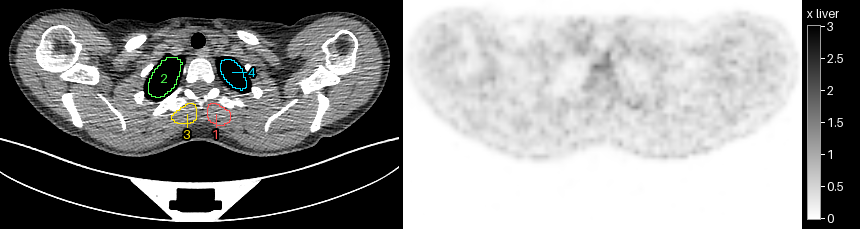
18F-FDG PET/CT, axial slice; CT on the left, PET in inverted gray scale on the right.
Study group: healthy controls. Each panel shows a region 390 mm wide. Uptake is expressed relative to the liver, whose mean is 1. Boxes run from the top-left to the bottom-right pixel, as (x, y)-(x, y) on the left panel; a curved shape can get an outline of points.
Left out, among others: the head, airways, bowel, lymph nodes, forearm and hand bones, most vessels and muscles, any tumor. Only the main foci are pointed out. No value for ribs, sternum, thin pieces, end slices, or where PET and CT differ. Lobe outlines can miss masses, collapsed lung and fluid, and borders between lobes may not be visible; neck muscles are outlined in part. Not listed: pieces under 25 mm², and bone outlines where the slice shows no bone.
The slice passes through the thoracic inlet.
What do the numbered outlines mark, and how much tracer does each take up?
1: left paraspinal muscles, about 0.4 x liver
2: upper lobe of the right lung
3: right paraspinal muscles, about 0.5 x liver
4: upper lobe of the left lung
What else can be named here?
Left lobe of the thyroid: (197, 29)-(211, 37)
Right lobe of the thyroid: (185, 29)-(196, 36)
Left clavicle: (237, 31)-(258, 45)
Right clavicle: (125, 35)-(145, 51)
Left humerus: (321, 30)-(357, 76); about 0.4 x liver
Right humerus: (36, 25)-(81, 72); about 0.4 x liver
Left scapula: outline (322, 63) (340, 78) (337, 83) (322, 89) (329, 105) (318, 128) (311, 131) (317, 100) (314, 96) (304, 96) (299, 81) and (267, 99)-(297, 124); about 0.6 x liver
Right scapula: (59, 62)-(98, 85) and (61, 93)-(82, 126) and (105, 100)-(123, 125); about 0.6 x liver
Vertebrae (parts of two levels): (187, 60)-(213, 82) and (208, 89)-(218, 94) and (185, 90)-(193, 95) and (208, 92)-(218, 97) and (220, 96)-(232, 108) and (171, 98)-(184, 109); about 1.1 x liver
Right ribs: (142, 64)-(152, 75) and (154, 88)-(182, 115) and (136, 92)-(142, 103)
Left ribs: (245, 64)-(255, 74) and (251, 87)-(261, 97) and (232, 95)-(243, 106)